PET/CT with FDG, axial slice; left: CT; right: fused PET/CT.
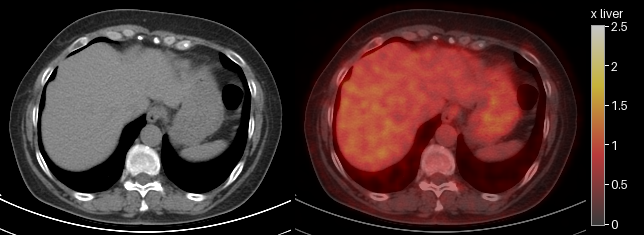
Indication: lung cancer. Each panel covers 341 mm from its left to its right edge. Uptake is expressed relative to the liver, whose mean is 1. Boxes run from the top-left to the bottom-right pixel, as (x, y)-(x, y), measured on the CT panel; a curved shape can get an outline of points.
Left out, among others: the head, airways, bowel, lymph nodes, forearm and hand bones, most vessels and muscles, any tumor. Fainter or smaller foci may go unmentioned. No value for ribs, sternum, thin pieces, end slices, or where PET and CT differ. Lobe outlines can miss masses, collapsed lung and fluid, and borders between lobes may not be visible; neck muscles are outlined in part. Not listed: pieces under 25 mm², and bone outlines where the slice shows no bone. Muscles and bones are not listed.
Lower chest and upper abdomen.
[{"structure": "liver", "location": "(42, 42)-(200, 168)", "uptake": "here 1.0 times the whole liver's mean"}, {"structure": "lower lobe of the left lung", "location": "outline (242, 71) (250, 92) (250, 109) (241, 157) (229, 175) (212, 189) (202, 193) (181, 189) (167, 176) (162, 164) (162, 138) (164, 135) (168, 136) (175, 152) (189, 162) (205, 162) (223, 153) (233, 143) (242, 120) (245, 87) (238, 72)", "uptake": "about 0.3 x liver"}, {"structure": "lower lobe of the right lung", "location": "outline (142, 115) (145, 115) (145, 123) (125, 151) (122, 171) (106, 189) (75, 190) (59, 180) (44, 161) (39, 148) (39, 130) (42, 148) (53, 164) (70, 172) (83, 172) (105, 162) (119, 145) (124, 128) and (39, 91)-(43, 116) and (50, 71)-(55, 80) and (38, 119)-(40, 127)", "uptake": "about 0.5 x liver"}, {"structure": "middle lobe of the right lung", "location": "(88, 37)-(110, 44)"}, {"structure": "upper lobe of the left lung", "location": "(220, 54)-(241, 71)"}, {"structure": "spleen", "location": "(183, 141)-(221, 155)"}, {"structure": "stomach with its contents", "location": "(171, 74)-(223, 145)", "uptake": "about 1.0 x liver"}, {"structure": "aorta", "location": "(140, 124)-(161, 145)", "uptake": "about 0.7 x liver"}, {"structure": "IVC", "location": "(126, 103)-(141, 116)"}]